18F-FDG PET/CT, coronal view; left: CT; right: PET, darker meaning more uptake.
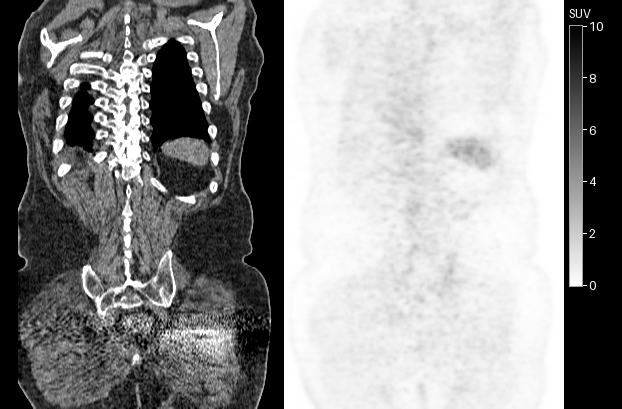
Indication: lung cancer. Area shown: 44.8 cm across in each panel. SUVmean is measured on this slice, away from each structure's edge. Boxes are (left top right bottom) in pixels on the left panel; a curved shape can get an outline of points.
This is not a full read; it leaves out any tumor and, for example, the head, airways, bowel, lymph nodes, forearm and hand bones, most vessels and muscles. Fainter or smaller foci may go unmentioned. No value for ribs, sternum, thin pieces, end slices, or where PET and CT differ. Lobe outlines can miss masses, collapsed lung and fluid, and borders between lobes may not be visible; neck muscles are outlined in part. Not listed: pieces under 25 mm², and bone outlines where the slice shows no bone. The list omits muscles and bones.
The plane lies in the back part of the trunk.
| Structure | Location | Uptake |
|---|---|---|
| lower lobe of the left lung | (149 41 209 149) | mean SUV 0.5 |
| lower lobe of the right lung | (65 84 93 149) | - |
| spleen | (161 139 207 166) | mean SUV 2.6 |